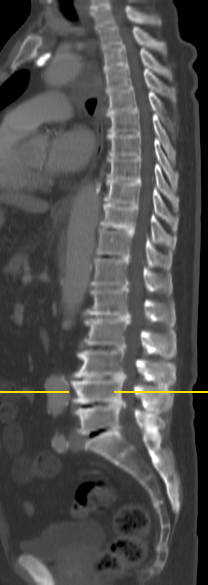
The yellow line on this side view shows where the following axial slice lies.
The slice is at L4.
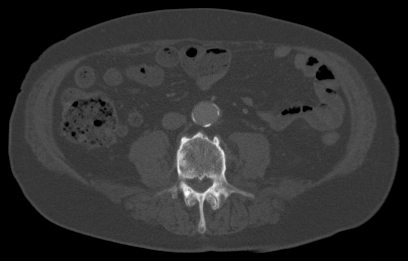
CT, axial slice, bone window.
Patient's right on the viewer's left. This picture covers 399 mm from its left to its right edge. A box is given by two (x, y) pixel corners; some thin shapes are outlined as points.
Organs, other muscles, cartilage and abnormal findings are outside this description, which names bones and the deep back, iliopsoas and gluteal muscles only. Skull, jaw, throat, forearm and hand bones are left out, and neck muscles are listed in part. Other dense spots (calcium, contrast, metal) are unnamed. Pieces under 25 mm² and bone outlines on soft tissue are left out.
Labeled structures:
- Part of L3: (207, 195)-(218, 208) and (185, 197)-(194, 205)
- L4: outline (198, 132) (210, 140) (218, 138) (224, 155) (223, 174) (227, 184) (252, 195) (232, 191) (224, 201) (221, 196) (218, 201) (214, 194) (208, 194) (203, 200) (203, 233) (198, 231) (201, 218) (198, 200) (192, 196) (185, 198) (178, 187) (175, 196) (167, 190) (183, 182) (193, 191) (204, 192) (213, 184) (212, 177) (182, 177) (176, 170) (176, 152) (181, 138) (191, 138)
- Left paraspinal muscles: (208, 197)-(277, 233)
- Right paraspinal muscles: (130, 197)-(197, 233)
- Left psoas muscle: (233, 132)-(267, 179)
- Right psoas muscle: (132, 132)-(167, 182)